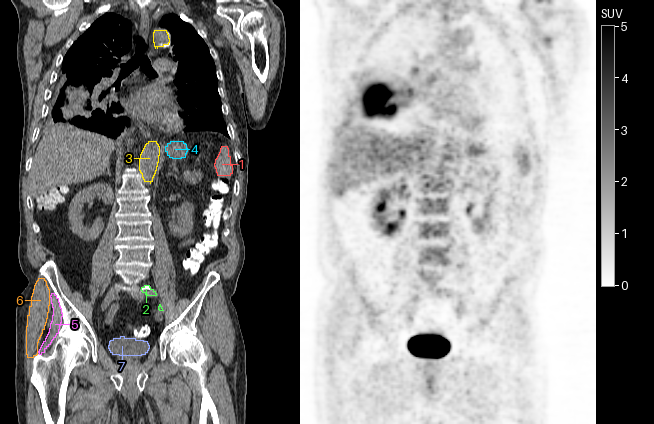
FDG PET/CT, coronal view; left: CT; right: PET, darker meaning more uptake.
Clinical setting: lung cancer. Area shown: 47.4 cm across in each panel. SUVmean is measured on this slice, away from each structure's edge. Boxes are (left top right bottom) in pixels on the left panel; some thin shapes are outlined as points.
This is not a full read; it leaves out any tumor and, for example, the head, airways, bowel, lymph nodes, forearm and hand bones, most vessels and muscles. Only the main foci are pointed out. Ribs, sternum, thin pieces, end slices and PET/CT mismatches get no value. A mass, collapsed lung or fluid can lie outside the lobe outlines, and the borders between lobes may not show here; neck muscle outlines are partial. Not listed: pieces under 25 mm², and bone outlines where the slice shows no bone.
The plane lies in the middle of the trunk.
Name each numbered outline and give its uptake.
1: spleen, SUVmean about 1.9, similar to the liver
2: left iliac artery, SUVmean about 1.3, below the liver
3: aorta, SUVmean about 1.7, similar to the liver
4: stomach, SUVmean about 2.1, similar to the liver
5: right gluteus minimus, SUVmean about 0.8
6: right gluteus medius, SUVmean about 0.9
7: urinary bladder, peak over SUV 5, where the scale ends
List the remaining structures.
Left adrenal gland: (167 171 173 173)
Right adrenal gland: (102 163 110 175)
Left kidney: (168 201 193 235); SUVmean about 1.7, similar to the liver
Right kidney: (68 182 113 239); SUVmean about 2.3, above the liver
Liver: (29 126 113 196); SUVmean about 1.9
Left lower lobe: (184 126 213 130)
Right lower lobe: (67 103 128 136) and (65 69 111 83) and (51 94 65 123); SUVmean about 0.8, below the liver
Left upper lobe: (159 15 225 132); SUVmean about 0.4, well below the liver
Right upper lobe: (62 13 131 74); SUVmean about 0.5, well below the liver
Pancreas: (184 173 201 183); SUVmean about 1.3, below the liver
Myocardium: (162 105 183 128); SUVmean about 1.6, below the liver
Left atrium: (129 86 168 121); SUVmean about 1.3, below the liver
Right iliac artery: (106 304 117 322)
Left iliac vein: (131 285 143 299) and (154 311 162 320); SUVmean about 1.2, below the liver
Right iliac vein: (101 287 117 309); SUVmean about 0.8, below the liver
Portal and splenic vein: (182 169 189 175)
Pulmonary artery: (154 60 168 72); SUVmean about 1.4, below the liver
Left gluteus medius: (212 285 230 340); SUVmean about 0.8
Left gluteus minimus: (200 295 215 346); SUVmean about 0.6
Left iliopsoas: outline 155,218 158,220 163,233 173,268 175,299 180,300 191,296 204,278 199,294 170,322 165,320 165,311 160,303 153,279 154,246 156,241 153,234 153,220 and (192 377 199 387); SUVmean about 0.7
Right psoas: (92 208 114 295); SUVmean about 0.8
Right iliopsoas: outline 63,281 71,291 75,291 91,300 91,309 87,316 82,314 68,296 64,294 61,286; SUVmean about 0.6
Left ilium and acetabulum: outline 211,270 218,274 218,279 206,291 201,300 199,312 194,321 196,330 194,337 179,337 172,344 167,344 164,349 164,359 161,359 159,352 160,336 165,326 174,321 200,294; SUVmean about 0.8
Left pubic bone: (137 371 147 391); SUVmean about 0.7
Right ilium and acetabulum: outline 50,259 56,266 58,284 63,294 80,311 91,328 95,340 95,361 92,359 92,351 89,348 87,350 82,342 69,337 60,337 59,335 59,330 63,325 62,308 59,298 49,281 40,271 41,266; SUVmean about 0.9
Right pubic bone: (110 373 122 389)
Left clavicle: (217 0 228 3) and (233 0 238 1)
Left femur: outline 176,336 196,336 202,345 203,352 206,355 202,366 203,384 213,401 218,423 199,423 202,399 200,377 195,370 185,365 176,365 171,361 169,354 170,341 174,340; SUVmean about 0.3
Right femur: (31 336 88 423); SUVmean about 0.5
Left humerus: (240 9 268 82); SUVmean about 0.5
Right humerus: (42 0 70 8); SUVmean about 0.5
Left scapula: (217 2 243 37) and (247 0 262 7); SUVmean about 1.0
Right scapula: (54 8 66 16) and (84 0 88 1)
Vertebrae (parts of 8 levels): (146 0 150 1) and (137 2 147 8) and (125 167 134 170) and (118 174 147 192) and (115 197 150 215) and (115 221 152 239) and (115 246 152 265) and (116 270 143 284) and (121 285 127 288); SUVmean about 2.3
Right ribs: (98 4 109 12) and (79 23 89 31) and (66 39 72 46) and (56 54 61 65) and (50 71 56 83) and (45 90 50 100) and (42 105 47 117) and (32 128 38 140) and (26 158 30 170) and (27 195 31 207) and (32 223 38 232)
Left ribs: (179 13 192 22) and (198 30 205 37) and (210 49 215 57) and (216 71 221 80) and (218 88 222 97) and (222 105 227 113) and (226 124 233 138) and (234 152 239 162) and (234 180 238 194) and (225 208 231 215) and (223 229 228 234)
On PET there is increased uptake at (77 203 84 211), (88 223 94 232) and (100 212 103 215), in or next to the right kidney (brightest of these: peak over SUV 5, where the scale ends).
An area of increased uptake lies in the right lung field, in or next to the right lower lobe, covering (60 83 103 117); peak over SUV 5, where the scale ends. A focus of increased uptake lies in the chest, right of the midline, at (107 88 112 97); peak SUV 3.4 in this picture. There is a focus of increased uptake in the chest, right of the midline, next to the right upper lobe (peak SUV 2.8 in this picture), at (114 69 117 70).